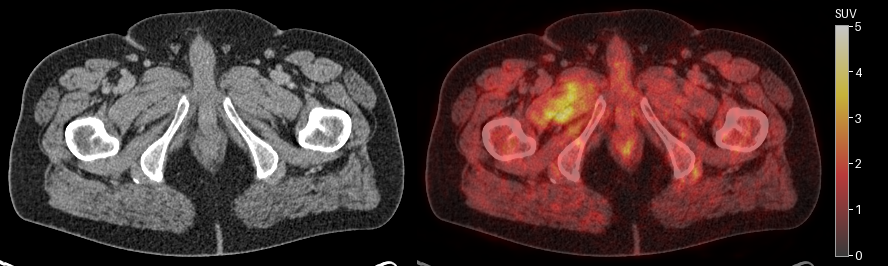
FDG PET/CT, axial view; left: CT; right: fused PET/CT.
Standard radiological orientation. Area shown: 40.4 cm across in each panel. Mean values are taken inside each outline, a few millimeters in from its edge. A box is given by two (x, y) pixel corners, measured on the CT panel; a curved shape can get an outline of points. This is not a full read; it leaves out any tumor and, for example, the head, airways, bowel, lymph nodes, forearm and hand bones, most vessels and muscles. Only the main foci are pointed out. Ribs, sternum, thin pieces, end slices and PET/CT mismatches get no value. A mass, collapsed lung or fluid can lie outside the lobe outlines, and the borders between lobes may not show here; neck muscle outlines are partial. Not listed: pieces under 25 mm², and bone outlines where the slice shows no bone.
The slice passes through the pelvis.
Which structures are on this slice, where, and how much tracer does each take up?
Anatomy and uptake:
- Left gluteus maximus: (237, 159)-(373, 226); SUVmean 0.9
- Right gluteus maximus: (50, 170)-(192, 229); SUVmean 1.1
- Left iliopsoas: (307, 101)-(313, 109)
- Left inferior pubic (ischiopubic) ramus and ischium: outline (225, 98) (229, 99) (241, 122) (276, 153) (275, 169) (267, 177) (257, 177) (253, 153) (223, 108); SUVmean 1.4
- Right inferior pubic (ischiopubic) ramus and ischium: outline (182, 96) (186, 96) (189, 105) (167, 144) (162, 158) (161, 180) (156, 182) (143, 172) (140, 158) (167, 132); SUVmean 1.5
- Left femur: (299, 107)-(351, 152); SUVmean 1.5
- Right femur: (65, 117)-(118, 160); SUVmean 1.6